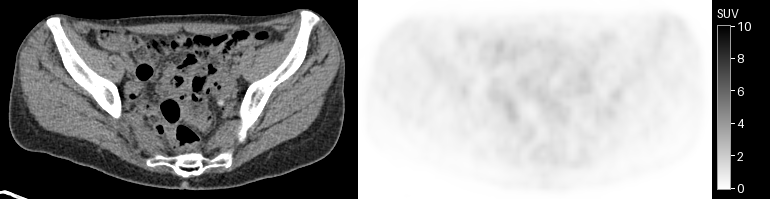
FDG PET/CT, axial slice; left: CT; right: PET, darker meaning more uptake.
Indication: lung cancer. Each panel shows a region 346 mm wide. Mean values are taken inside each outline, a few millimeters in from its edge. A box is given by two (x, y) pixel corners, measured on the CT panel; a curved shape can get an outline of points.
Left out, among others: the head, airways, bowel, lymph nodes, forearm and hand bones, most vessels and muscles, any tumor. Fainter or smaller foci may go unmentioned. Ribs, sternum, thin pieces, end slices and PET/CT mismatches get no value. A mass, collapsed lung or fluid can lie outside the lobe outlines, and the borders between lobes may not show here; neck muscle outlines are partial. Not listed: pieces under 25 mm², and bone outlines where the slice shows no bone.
Pelvis.
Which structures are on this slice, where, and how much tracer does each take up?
Structures:
Left external iliac artery: (235, 57)-(239, 62)
Right external iliac artery: (121, 51)-(128, 59)
Left external iliac vein: (232, 65)-(240, 78)
Right external iliac vein: (124, 59)-(134, 70)
Left gluteus maximus: outline (314, 102) (319, 102) (317, 115) (296, 135) (277, 142) (248, 161) (235, 162) (235, 157) (267, 129) (291, 119); SUVmean 0.5
Right gluteus maximus: outline (29, 99) (59, 106) (102, 123) (136, 149) (145, 160) (145, 167) (132, 164) (102, 145) (47, 127) (33, 113); SUVmean 0.6
Left gluteus medius: outline (327, 42) (333, 43) (337, 49) (336, 70) (330, 81) (313, 98) (290, 113) (263, 124) (272, 103) (323, 61); SUVmean 0.6
Right gluteus medius: outline (29, 43) (36, 43) (37, 62) (46, 75) (82, 99) (99, 118) (27, 96) (21, 66) (24, 48); SUVmean 0.7
Left gluteus minimus: outline (315, 29) (322, 34) (322, 55) (297, 81) (277, 91) (277, 86) (303, 61); SUVmean 0.6
Right gluteus minimus: outline (43, 34) (48, 34) (63, 67) (89, 92) (91, 99) (72, 90) (46, 67) (41, 56); SUVmean 0.7
Left iliopsoas: (240, 23)-(300, 81); SUVmean 0.8
Right iliopsoas: (69, 34)-(122, 79); SUVmean 0.8
Left ilium: outline (303, 11) (313, 12) (319, 19) (311, 26) (305, 55) (296, 70) (269, 92) (259, 115) (240, 139) (243, 125) (241, 105) (247, 89) (268, 76) (291, 53) (300, 38); SUVmean 1.2
Right ilium: outline (52, 17) (59, 19) (66, 39) (80, 59) (98, 76) (116, 86) (119, 116) (109, 113) (67, 70) (53, 32) (47, 25) (47, 20); SUVmean 1.1
Sacrum: (147, 153)-(231, 176); SUVmean 1.0